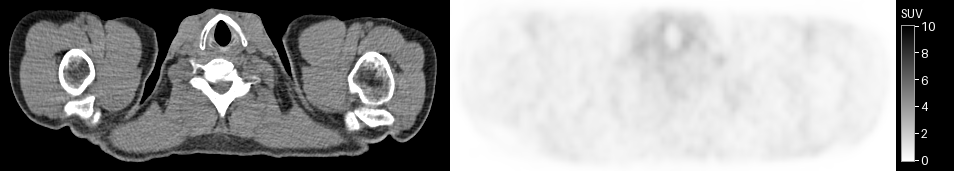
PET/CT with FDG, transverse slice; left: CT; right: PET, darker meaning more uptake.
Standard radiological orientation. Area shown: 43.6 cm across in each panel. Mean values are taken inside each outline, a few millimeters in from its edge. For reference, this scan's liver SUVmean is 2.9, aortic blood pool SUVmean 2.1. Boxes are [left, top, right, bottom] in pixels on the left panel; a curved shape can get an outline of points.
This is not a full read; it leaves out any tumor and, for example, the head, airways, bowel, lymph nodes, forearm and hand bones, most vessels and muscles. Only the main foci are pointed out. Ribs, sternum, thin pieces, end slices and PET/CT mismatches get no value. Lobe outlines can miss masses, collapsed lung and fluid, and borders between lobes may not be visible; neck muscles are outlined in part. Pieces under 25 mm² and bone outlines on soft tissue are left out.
The slice passes through the lower neck.
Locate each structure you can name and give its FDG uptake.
| Structure | Location | Uptake |
|---|---|---|
| left deep back muscles (part) | [230, 99, 258, 132] | SUVmean about 0.8 |
| right deep back muscles (part) | [183, 98, 213, 129] | SUVmean about 0.9 |
| left clavicle | [346, 113, 358, 128] | - |
| right clavicle | [94, 112, 99, 121] | - |
| left humerus | [348, 51, 394, 106] | SUVmean about 0.5 |
| right humerus | [59, 48, 94, 96] | SUVmean about 0.7 |
| left scapula | [355, 103, 393, 126] | SUVmean about 0.6 |
| right scapula | [64, 96, 92, 117] | SUVmean about 0.9 |
| cervical vertebrae (parts of two levels) | [191, 59, 233, 78] and outline 233,72 239,78 255,76 258,81 236,95 220,115 210,96 201,87 193,86 191,79 202,79 214,92 224,95 234,81 225,78 | SUVmean about 1.4 |